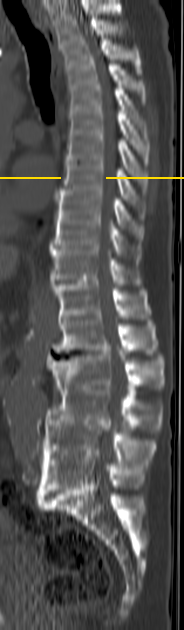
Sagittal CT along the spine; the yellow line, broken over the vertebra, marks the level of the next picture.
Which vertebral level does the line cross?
The line crosses the T8 vertebral body.
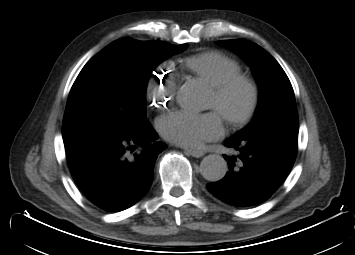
Transverse CT slice, soft-tissue window.
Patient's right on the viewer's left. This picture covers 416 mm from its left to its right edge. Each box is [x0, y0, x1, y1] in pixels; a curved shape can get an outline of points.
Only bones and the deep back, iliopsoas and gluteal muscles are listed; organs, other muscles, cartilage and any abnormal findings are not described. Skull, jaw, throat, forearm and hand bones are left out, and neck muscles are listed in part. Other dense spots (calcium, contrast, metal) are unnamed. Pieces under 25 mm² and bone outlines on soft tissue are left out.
Structures:
Part of T7: [175, 211, 179, 223]
T8 vertebra: [146, 155, 206, 213]
Left 5th rib: [276, 55, 299, 96]
Left 6th rib: [298, 126, 306, 149]
Left 7th rib: [284, 166, 300, 191]
Left 8th rib: [233, 203, 272, 217]
Right 5th rib: outline 89,52 88,59 77,73 66,95 63,95 72,71
Right 6th rib: [55, 136, 64, 162]
Right 7th rib: [63, 179, 81, 205]
Right 8th rib: [104, 205, 139, 222] and [141, 201, 147, 207]
Sternum: [173, 29, 197, 42]
Left deep back muscles: [181, 206, 216, 224]
Right deep back muscles: [144, 206, 173, 227]